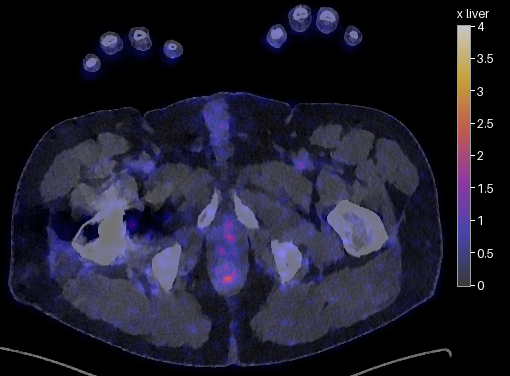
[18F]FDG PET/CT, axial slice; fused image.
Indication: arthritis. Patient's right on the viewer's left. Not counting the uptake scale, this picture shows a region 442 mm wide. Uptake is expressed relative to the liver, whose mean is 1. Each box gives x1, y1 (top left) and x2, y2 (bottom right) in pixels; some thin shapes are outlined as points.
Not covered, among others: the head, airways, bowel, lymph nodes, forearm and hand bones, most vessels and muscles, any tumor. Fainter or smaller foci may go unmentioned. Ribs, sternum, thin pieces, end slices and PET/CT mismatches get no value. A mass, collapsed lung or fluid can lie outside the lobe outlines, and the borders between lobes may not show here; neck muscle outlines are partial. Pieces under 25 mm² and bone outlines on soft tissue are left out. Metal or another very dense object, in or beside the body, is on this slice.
The slice passes through the pelvis.
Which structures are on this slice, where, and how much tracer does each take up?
On this slice:
Left gluteus maximus: x1=257 y1=252 x2=398 y2=340; mean uptake 0.2 times the liver's
Right gluteus maximus: x1=60 y1=269 x2=207 y2=343; mean uptake 0.2 times the liver's
Left iliopsoas: x1=317 y1=172 x2=347 y2=200; mean uptake 0.1 times the liver's
Right iliopsoas: x1=122 y1=175 x2=131 y2=185
Left ischium: x1=271 y1=239 x2=301 y2=283; mean uptake 0.4 times the liver's
Left pubic bone: x1=232 y1=193 x2=258 y2=232; mean uptake 0.3 times the liver's
Right hip bone: x1=151 y1=244 x2=181 y2=289; mean uptake 0.4 times the liver's
Right pubic bone: x1=197 y1=193 x2=218 y2=228; mean uptake 0.5 times the liver's
Left femur: x1=327 y1=198 x2=386 y2=256; mean uptake 0.3 times the liver's
Right femur: x1=74 y1=201 x2=125 y2=263; mean uptake 0.1 times the liver's